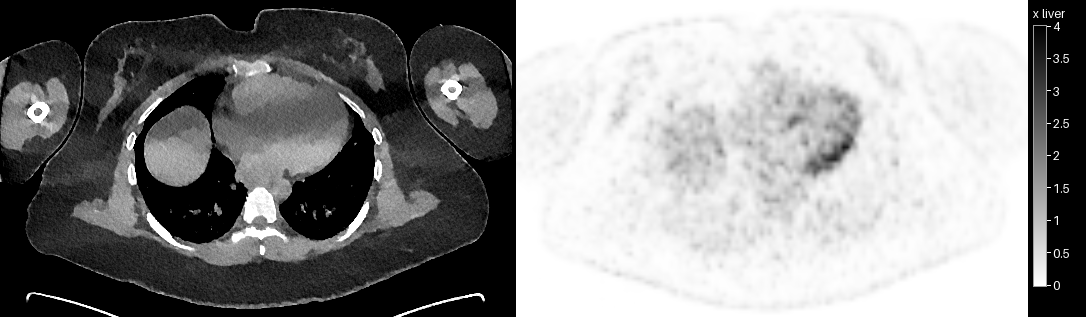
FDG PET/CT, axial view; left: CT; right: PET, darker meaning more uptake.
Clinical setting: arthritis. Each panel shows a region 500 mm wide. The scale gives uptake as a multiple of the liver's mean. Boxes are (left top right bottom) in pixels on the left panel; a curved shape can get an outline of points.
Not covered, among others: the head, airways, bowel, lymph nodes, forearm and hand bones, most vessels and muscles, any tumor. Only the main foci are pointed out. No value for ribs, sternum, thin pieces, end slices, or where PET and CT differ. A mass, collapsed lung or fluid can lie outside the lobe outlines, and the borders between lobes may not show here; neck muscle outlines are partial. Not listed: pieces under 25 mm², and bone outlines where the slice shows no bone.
Level of the lung bases and upper abdomen.
Structures:
- Liver: (143 105 212 189); here 0.9 times the whole liver's mean
- Lower lobe of the left lung: (279 165 374 239); about 0.3 x liver
- Lower lobe of the right lung: (133 131 246 242); about 0.3 x liver
- Middle lobe of the right lung: outline 198,76 223,77 223,86 212,102 211,115 207,115 198,104 184,100 159,113 143,130 150,111 164,97; about 0.2 x liver
- Upper lobe of the left lung: (330 116 375 170); about 0.2 x liver
- Heart muscle: outline 320,91 333,95 342,103 347,114 347,131 339,150 327,164 305,173 295,173 289,166 308,163 331,147 340,122 337,106 325,97 315,97 298,107 273,132 270,140 266,139 266,132 291,101; about 1.6 x liver
- Left atrium: (243 145 288 173); about 0.8 x liver
- Right atrium: (215 114 263 157); about 0.8 x liver
- Left ventricle: (271 98 339 165); about 1.3 x liver
- Right ventricle: (234 75 319 134); about 0.8 x liver
- Aorta: (272 179 291 198); about 0.8 x liver
- Left paraspinal muscles: (266 238 302 257); about 0.2 x liver
- Right paraspinal muscles: (218 237 257 259); about 0.2 x liver
- Left humerus: (442 79 463 98); about 0.3 x liver
- Right humerus: (26 101 48 121); about 0.3 x liver
- Sternum: (233 61 268 76)
- Vertebra: (244 188 277 221) and (242 228 277 239); about 0.8 x liver
- Right ribs: (138 98 162 122) and (127 132 136 150) and (127 165 136 184) and outline 147,214 150,214 171,235 175,242 191,248 178,247 164,239 152,227 147,219
- Left ribs: (340 94 364 117) and (372 129 380 144) and (374 160 380 180) and (337 203 368 241)